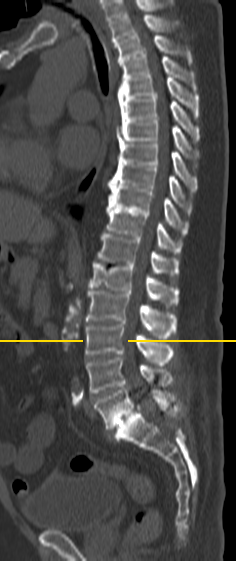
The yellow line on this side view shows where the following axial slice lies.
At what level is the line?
Level: L3.
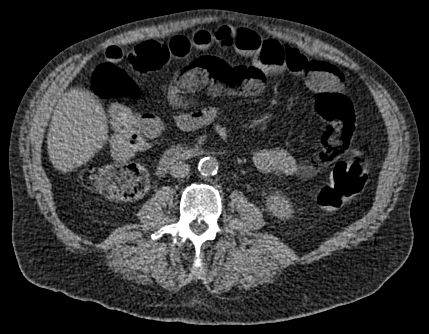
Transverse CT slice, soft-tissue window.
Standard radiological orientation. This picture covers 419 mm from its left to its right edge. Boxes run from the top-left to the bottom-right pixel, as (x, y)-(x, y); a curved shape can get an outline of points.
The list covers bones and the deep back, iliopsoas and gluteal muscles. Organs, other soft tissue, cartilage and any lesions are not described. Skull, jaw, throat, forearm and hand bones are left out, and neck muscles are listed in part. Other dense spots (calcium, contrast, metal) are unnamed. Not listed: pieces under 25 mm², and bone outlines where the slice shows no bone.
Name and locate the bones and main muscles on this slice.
L3 vertebra: (152, 185)-(220, 255). Left deep back muscles at (204, 241)-(274, 292). The right deep back muscles are at (110, 241)-(193, 287). The left psoas is at (229, 191)-(262, 230). Right psoas: (138, 187)-(174, 227).